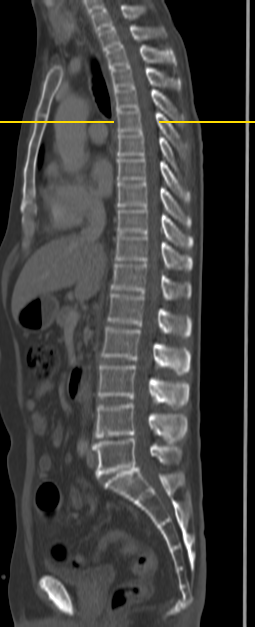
The yellow line on this side view shows where the following axial slice lies.
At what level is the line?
The line crosses the T6 vertebral body.
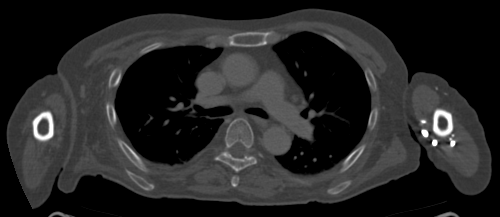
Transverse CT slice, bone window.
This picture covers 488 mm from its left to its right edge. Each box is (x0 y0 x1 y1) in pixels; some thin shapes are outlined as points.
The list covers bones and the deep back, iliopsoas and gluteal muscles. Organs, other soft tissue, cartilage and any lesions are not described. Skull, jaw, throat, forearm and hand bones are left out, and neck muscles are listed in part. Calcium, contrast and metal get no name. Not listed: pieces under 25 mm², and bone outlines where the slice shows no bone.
Structures:
- Part of T5: (231 175 237 186)
- T6 vertebra: (224 118 253 148) and (214 150 256 171)
- Sternum: (228 32 269 46)
- Left humerus: (432 108 453 139)
- Right humerus: (32 110 53 142)
- Left scapula: (329 182 348 193)
- Right scapula: (128 172 152 189)
- Left deep back muscles: (241 167 279 191)
- Right deep back muscles: (197 164 230 185)
- Right ribs: (140 43 160 54) and (109 70 120 88) and (106 104 116 128) and (118 141 146 171)
- Left ribs: (324 35 345 49) and (365 69 376 91) and (368 109 376 129) and (340 146 364 173)